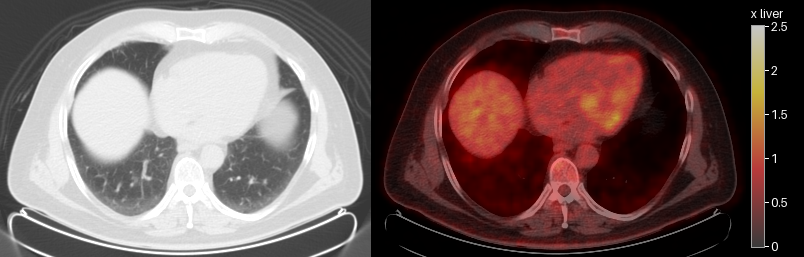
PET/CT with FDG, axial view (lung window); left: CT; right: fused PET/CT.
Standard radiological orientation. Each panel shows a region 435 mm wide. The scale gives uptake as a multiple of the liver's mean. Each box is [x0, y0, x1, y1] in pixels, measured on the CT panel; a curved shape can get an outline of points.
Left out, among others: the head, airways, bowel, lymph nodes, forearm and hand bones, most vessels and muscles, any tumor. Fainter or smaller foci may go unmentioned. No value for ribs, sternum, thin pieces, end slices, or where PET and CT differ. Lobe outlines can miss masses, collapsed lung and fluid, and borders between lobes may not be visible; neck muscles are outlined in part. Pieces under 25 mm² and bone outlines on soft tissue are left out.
Lower chest and upper abdomen.
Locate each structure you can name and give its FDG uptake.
The liver is at [73, 70, 148, 155], mean uptake on this slice 1.0 times the whole liver's mean. Left lower lobe [213, 94, 311, 213]: mean uptake 0.2 times the liver's. Right lower lobe, [67, 112, 177, 215], mean uptake 0.4 times the liver's. The right middle lobe is at [75, 41, 168, 95], mean uptake 0.3 times the liver's. The left upper lobe is at [276, 56, 304, 95]. The myocardium is at outline 249,55 259,58 266,68 266,90 247,127 236,134 225,134 224,131 239,123 248,112 261,82 259,67 252,61 238,63 229,71 220,90 202,113 199,103 223,67 240,56, mean uptake 0.9 times the liver's. Left atrium, [184, 117, 222, 140], mean uptake 0.7 times the liver's. Right atrium, [151, 78, 197, 132], mean uptake 0.8 times the liver's. The left ventricle is at [203, 62, 260, 130], mean uptake 1.0 times the liver's. The right ventricle is at [171, 52, 239, 105], mean uptake 0.8 times the liver's. The aorta is at [200, 144, 223, 168], mean uptake 0.7 times the liver's. The left deep back muscles are at [194, 204, 226, 227], mean uptake 0.4 times the liver's. Right deep back muscles, [155, 204, 185, 227], mean uptake 0.4 times the liver's. Sternum: [176, 28, 206, 41]. Vertebrae (parts of two levels), [170, 158, 210, 206] and [187, 205, 191, 227], mean uptake 0.8 times the liver's. Right ribs at [69, 57, 92, 90] and [59, 110, 66, 139] and [68, 159, 89, 199] and outline 172,184 175,186 175,191 165,207 156,215 144,219 144,216 155,208 168,193. Left ribs: [288, 59, 304, 80] and [310, 92, 317, 111] and [304, 135, 315, 162] and outline 205,184 223,205 242,215 256,215 271,210 253,220 226,214 215,207 204,192.